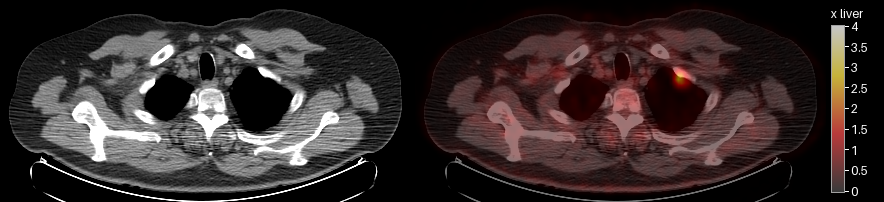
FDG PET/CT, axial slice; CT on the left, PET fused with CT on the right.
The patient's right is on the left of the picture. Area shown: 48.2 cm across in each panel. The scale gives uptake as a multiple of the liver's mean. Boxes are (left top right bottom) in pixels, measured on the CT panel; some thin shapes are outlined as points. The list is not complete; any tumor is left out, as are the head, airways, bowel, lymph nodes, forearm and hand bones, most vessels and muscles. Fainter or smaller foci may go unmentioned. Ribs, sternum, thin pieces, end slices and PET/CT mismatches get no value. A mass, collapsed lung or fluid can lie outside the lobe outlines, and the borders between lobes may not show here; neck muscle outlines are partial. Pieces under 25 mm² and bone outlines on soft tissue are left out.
Lower neck and top of the chest.
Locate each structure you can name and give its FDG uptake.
[{"structure": "left upper lobe", "location": "(231 70 289 130)", "uptake": "mean uptake 0.2 times the liver's"}, {"structure": "right upper lobe", "location": "(147 77 191 119)", "uptake": "mean uptake 0.3 times the liver's"}, {"structure": "left thyroid lobe", "location": "(216 53 223 63)"}, {"structure": "right thyroid lobe", "location": "(188 47 201 61)"}, {"structure": "left deep back muscles", "location": "(213 127 237 153)", "uptake": "mean uptake 0.5 times the liver's"}, {"structure": "right deep back muscles", "location": "(176 122 204 155)", "uptake": "mean uptake 0.5 times the liver's"}, {"structure": "left clavicle", "location": "(237 45 255 58)"}, {"structure": "right clavicle", "location": "(150 46 172 65)"}, {"structure": "left scapula", "location": "outline 327,111 334,112 338,119 325,125 304,146 301,151 304,163 292,163 290,154 279,154 271,150 254,153 262,145 284,148 304,140 313,134"}, {"structure": "right scapula", "location": "outline 85,101 93,105 110,130 153,133 159,140 153,142 136,138 106,137 102,144 105,158 94,159 92,157 95,150 90,140 90,128 87,124 76,121 72,113 78,104", "uptake": "mean uptake 0.5 times the liver's"}, {"structure": "vertebra", "location": "(191 89 227 137)", "uptake": "mean uptake 0.9 times the liver's"}, {"structure": "right ribs", "location": "(140 79 153 93) and (192 95 196 103) and (136 110 153 123)"}, {"structure": "left ribs", "location": "(258 68 279 81) and (290 92 302 111) and (237 130 280 143)"}]
There is a focus of increased uptake in the left lung field, in or next to the left upper lobe (peak uptake 2.7 times the liver's mean), at (259 73 271 85).